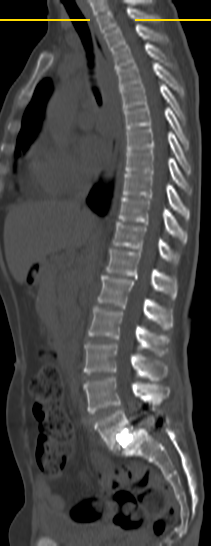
Sagittal CT along the spine; the yellow line, broken over the vertebra, marks the level of the next picture.
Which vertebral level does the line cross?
The line crosses the T1 vertebral body.
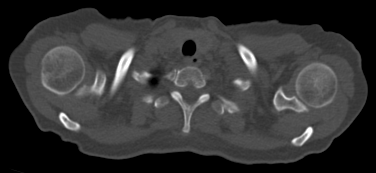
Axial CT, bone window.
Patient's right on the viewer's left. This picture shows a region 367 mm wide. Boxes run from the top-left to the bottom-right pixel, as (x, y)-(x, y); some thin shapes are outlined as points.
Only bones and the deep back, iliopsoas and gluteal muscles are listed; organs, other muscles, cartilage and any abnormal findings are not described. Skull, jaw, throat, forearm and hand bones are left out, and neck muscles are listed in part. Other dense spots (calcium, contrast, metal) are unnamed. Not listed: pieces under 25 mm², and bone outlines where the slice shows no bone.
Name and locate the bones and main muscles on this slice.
The T1 vertebra is at (173, 66)-(205, 87) and outline (172, 91) (179, 92) (183, 101) (189, 105) (200, 97) (208, 95) (208, 99) (197, 105) (191, 112) (188, 131) (183, 131) (183, 108) (170, 94). Part of T2 at (155, 97)-(168, 107) and (212, 102)-(223, 113). Left 1st rib: (233, 79)-(249, 90). Left 2nd rib: (219, 96)-(237, 112). Right 1st rib at (133, 71)-(151, 82) and (166, 72)-(172, 78). Right 2nd rib: (142, 96)-(153, 102). Left clavicle: (237, 43)-(257, 81). Right clavicle: outline (131, 47) (134, 48) (134, 52) (125, 67) (126, 71) (118, 88) (110, 95) (121, 59). Left humerus at (295, 62)-(336, 109). Right humerus: (40, 46)-(84, 96). Left scapula at (273, 87)-(312, 112) and (292, 126)-(313, 145). Right scapula at (71, 71)-(105, 98) and (58, 112)-(79, 130). Left deep back muscles: (193, 106)-(217, 130). The right deep back muscles are at (157, 103)-(180, 125).